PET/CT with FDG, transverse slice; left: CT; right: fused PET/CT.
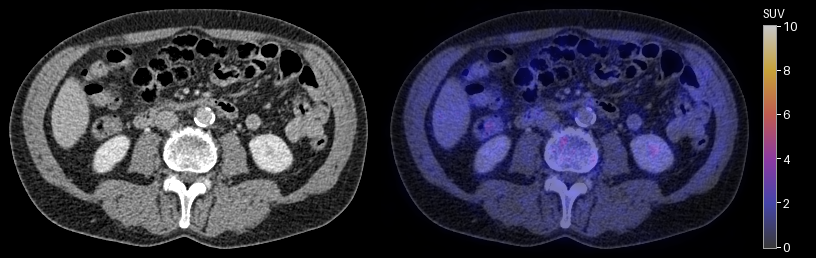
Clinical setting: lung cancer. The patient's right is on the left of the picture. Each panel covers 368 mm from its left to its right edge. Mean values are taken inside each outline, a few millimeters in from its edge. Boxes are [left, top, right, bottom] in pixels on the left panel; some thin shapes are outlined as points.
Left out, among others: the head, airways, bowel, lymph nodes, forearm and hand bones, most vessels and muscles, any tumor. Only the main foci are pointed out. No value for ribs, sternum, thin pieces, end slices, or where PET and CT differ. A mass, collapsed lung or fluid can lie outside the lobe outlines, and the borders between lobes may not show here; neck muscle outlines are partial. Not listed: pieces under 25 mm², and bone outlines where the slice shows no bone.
The slice passes through the abdomen.
Structures:
Left kidney: [249, 133, 291, 172]; SUVmean about 1.9
Right kidney: [94, 135, 130, 172]; SUVmean about 1.8
Liver: [51, 78, 88, 148]; SUVmean about 1.7
Aorta: [194, 107, 214, 126]; SUVmean about 1.4
Inferior vena cava: [155, 112, 177, 129]; SUVmean about 1.3
Left deep back muscles: [194, 190, 262, 232]; SUVmean about 0.9
Right deep back muscles: [108, 190, 177, 231]; SUVmean about 0.8
Left psoas: [221, 135, 245, 175]; SUVmean about 1.1
Right psoas: [129, 133, 159, 174]; SUVmean about 1.1
Vertebrae (parts of two levels): [163, 129, 216, 172] and [163, 176, 174, 189] and [205, 179, 210, 186] and outline 172,181 179,181 186,190 194,184 204,184 205,191 195,195 191,201 187,226 180,225 183,210 180,196 169,189; SUVmean about 2.0